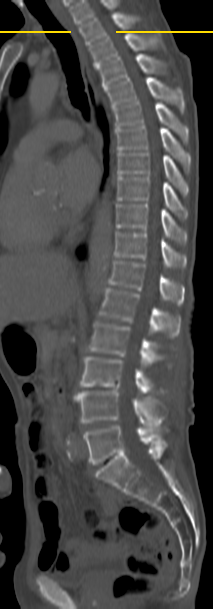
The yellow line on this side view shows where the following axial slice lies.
The line runs through the body of T2.
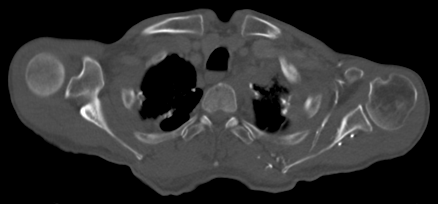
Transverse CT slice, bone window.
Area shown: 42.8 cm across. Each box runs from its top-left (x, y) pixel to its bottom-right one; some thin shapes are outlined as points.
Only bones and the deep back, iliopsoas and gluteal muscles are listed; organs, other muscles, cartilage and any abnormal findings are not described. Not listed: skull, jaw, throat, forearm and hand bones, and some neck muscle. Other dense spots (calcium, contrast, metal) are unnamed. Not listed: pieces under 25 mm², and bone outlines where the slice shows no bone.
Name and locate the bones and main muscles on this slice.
T2 vertebra at (202, 82) to (236, 112). Part of T3: (226, 118) to (252, 143) and (183, 116) to (210, 140). The left 1st rib is at (280, 58) to (299, 83). Left 2nd rib: (305, 95) to (321, 117). Left 3rd rib at (279, 130) to (307, 144) and (242, 121) to (269, 136). The right 1st rib is at (146, 51) to (165, 67). Right 2nd rib: (122, 90) to (142, 107). The right 3rd rib is at outline (195, 116) (198, 117) (197, 119) (182, 134) (156, 143) (140, 140) (134, 134) (136, 131) (148, 135) (170, 133). The left clavicle is at (241, 15) to (283, 37). Right clavicle at (141, 15) to (203, 34). Left humerus: (365, 74) to (417, 130). The right humerus is at (25, 52) to (65, 98). Left scapula at outline (359, 104) (372, 123) (371, 131) (357, 130) (339, 145) (282, 171) (285, 165) (324, 148) (331, 141) (340, 118) and (342, 67) to (362, 85). The right scapula is at outline (83, 55) (93, 58) (100, 66) (103, 84) (97, 97) (110, 129) (139, 153) (140, 159) (83, 118) (77, 98) (65, 98) (67, 82) (83, 68). The left deep back muscles are at (220, 136) to (250, 161). Right deep back muscles at (180, 131) to (212, 161).